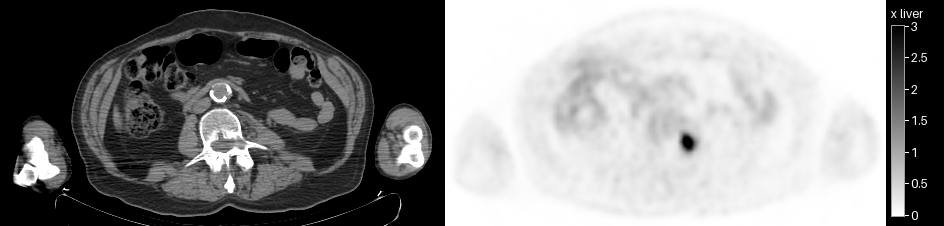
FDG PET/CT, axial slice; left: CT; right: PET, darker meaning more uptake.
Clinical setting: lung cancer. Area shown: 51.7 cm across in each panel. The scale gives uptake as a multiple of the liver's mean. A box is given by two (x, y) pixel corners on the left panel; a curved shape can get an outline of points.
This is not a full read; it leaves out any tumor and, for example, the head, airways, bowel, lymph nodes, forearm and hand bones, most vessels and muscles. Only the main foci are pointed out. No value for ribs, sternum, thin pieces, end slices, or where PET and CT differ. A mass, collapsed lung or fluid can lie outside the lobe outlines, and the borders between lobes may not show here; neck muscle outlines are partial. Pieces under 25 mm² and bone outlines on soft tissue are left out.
Abdomen.
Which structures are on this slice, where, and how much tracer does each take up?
The liver is at (113, 106)-(121, 129). The aorta is at (211, 82)-(230, 101), about 0.5 x liver. IVC at (194, 98)-(210, 113). Left paraspinal muscles (236, 154)-(296, 198): about 0.2 x liver. Right paraspinal muscles (166, 166)-(224, 199): about 0.3 x liver. The left psoas muscle is at (247, 116)-(281, 147), about 0.2 x liver. Right psoas muscle, (179, 117)-(198, 154), about 0.3 x liver. Right humerus, (26, 137)-(58, 179), about 0.2 x liver. The vertebrae (parts of two levels) are at outline (218, 109) (225, 109) (236, 117) (245, 141) (259, 143) (269, 149) (248, 147) (246, 150) (252, 162) (248, 166) (249, 163) (236, 153) (228, 156) (227, 164) (218, 155) (215, 158) (215, 170) (204, 159) (187, 165) (204, 148) (199, 129) (202, 117) and (216, 157)-(223, 169) and (237, 157)-(246, 166) and (225, 177)-(233, 191), about 0.7 x liver outside the focus.
There is a focus of increased uptake at the edge of the spine (peak above the display maximum of 3 x liver), at (237, 134)-(248, 150).